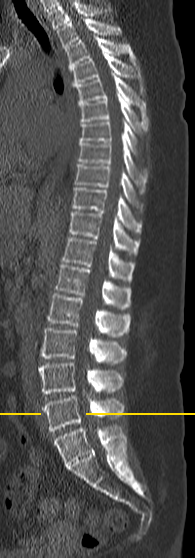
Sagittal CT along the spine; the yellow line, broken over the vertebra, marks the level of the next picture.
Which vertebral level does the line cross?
The line crosses the L5 vertebral body.
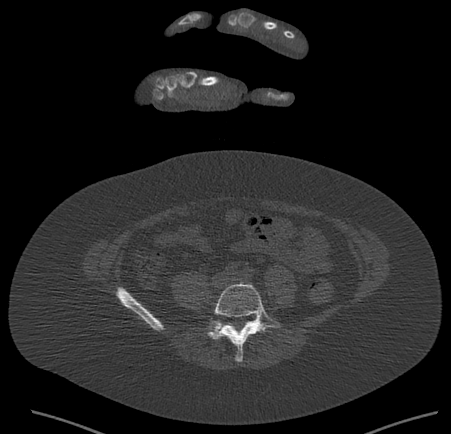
Transverse CT slice, bone window.
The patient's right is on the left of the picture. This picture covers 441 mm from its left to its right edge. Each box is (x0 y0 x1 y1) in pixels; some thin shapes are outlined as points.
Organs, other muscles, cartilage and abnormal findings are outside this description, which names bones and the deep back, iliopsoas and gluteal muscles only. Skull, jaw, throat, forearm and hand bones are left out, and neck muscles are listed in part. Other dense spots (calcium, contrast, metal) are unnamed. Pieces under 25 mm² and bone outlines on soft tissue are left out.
L5 vertebra at outline 239,283 248,283 255,289 262,310 279,326 268,326 249,334 241,344 242,357 237,360 237,346 225,334 212,337 210,332 217,333 229,324 238,333 256,319 253,313 228,316 215,312 223,291. Right ilium at outline 119,287 150,312 163,325 163,329 154,329 125,306 115,292. Left deep back muscles at (247 329 304 367). Right deep back muscles: (174 331 233 368). Left psoas at (265 266 295 307). Right psoas at (173 272 212 311).